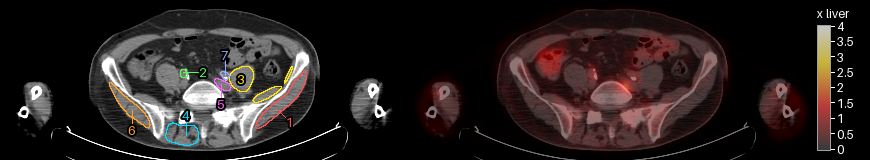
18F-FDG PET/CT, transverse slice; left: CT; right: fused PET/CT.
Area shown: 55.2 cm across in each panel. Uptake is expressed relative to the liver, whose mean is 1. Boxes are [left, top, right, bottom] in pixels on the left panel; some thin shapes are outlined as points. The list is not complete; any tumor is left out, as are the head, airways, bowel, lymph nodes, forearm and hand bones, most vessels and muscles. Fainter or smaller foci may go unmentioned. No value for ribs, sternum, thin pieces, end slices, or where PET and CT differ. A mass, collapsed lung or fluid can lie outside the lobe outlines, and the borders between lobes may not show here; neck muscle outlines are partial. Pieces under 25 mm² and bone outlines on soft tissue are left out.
The slice passes through the pelvis.
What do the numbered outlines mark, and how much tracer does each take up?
1: left gluteus medius, about 0.2 x liver
2: right iliac artery
3: left psoas and iliacus, about 0.2 x liver
4: right paraspinal muscles, about 0.3 x liver
5: left iliac vein
6: right gluteus medius, about 0.2 x liver
7: left iliac artery
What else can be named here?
Right iliac vein: [180, 79, 187, 87]
Left paraspinal muscles: [209, 127, 239, 145]; about 0.3 x liver
Right psoas muscle: [157, 65, 179, 90]; about 0.3 x liver
Right iliacus muscle: [135, 94, 154, 102]
Left iliac bone: outline 300,52 306,54 308,62 287,89 260,111 252,125 250,137 244,140 240,120 248,106 264,103 284,89; about 0.6 x liver
Right iliac bone: outline 108,57 113,59 117,74 126,90 138,100 157,106 163,117 163,132 158,138 153,133 147,112 117,86 103,70 102,63; about 0.5 x liver
Sacrum: [214, 105, 247, 121] and [161, 107, 172, 118] and [180, 111, 191, 117]; about 0.6 x liver
Vertebra: [183, 81, 223, 103] and [184, 117, 192, 122] and [201, 127, 206, 137]; about 0.6 x liver